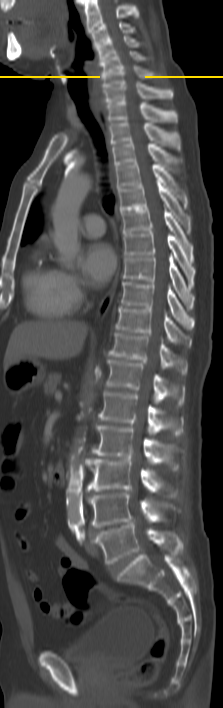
Sagittal CT along the spine; the yellow line, broken over the vertebra, marks the level of the next picture.
The slice is at C6.
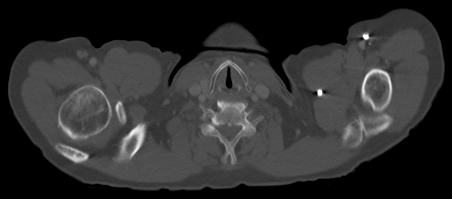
Transverse CT slice, bone window.
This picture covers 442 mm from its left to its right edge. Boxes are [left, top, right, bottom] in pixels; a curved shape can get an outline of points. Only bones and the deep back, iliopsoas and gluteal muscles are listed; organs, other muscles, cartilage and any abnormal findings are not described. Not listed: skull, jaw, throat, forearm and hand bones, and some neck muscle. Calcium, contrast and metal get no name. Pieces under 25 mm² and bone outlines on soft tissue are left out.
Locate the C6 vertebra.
Outline 218,100 246,104 244,110 250,111 246,116 248,122 263,116 255,125 255,132 241,136 234,145 235,163 231,163 229,153 226,161 222,161 225,145 218,136 202,133 214,127 230,140 242,129 241,124 213,124 210,116 201,118 204,113 201,107 218,112.
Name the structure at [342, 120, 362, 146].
Left clavicle.
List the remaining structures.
Left deep back muscles (part): [239, 137, 263, 161]
Right deep back muscles (part): [191, 137, 218, 161]
Right clavicle: [114, 123, 146, 161]
Left humerus: [361, 67, 392, 115]
Right humerus: [58, 85, 112, 140]
Part of C7: [201, 124, 212, 130]
Right scapula: [56, 143, 88, 162] and [114, 102, 125, 123]
Left scapula: [357, 112, 393, 135]